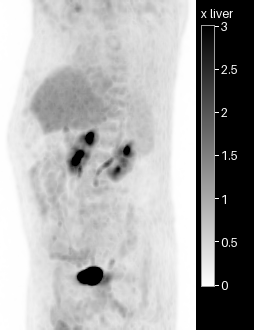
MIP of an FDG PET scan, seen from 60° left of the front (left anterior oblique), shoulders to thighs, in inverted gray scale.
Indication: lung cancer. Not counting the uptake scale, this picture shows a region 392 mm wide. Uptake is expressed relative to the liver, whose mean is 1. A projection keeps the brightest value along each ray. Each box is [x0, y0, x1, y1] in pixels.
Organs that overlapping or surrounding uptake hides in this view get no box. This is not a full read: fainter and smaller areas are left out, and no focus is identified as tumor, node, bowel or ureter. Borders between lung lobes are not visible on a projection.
| Structure | Location | Uptake |
|---|---|---|
| liver | [27, 65, 110, 135] | around 1.1 on the scale as projected |
| spleen | [108, 84, 157, 150] | around 0.7 on the scale as projected |
| right kidney | [62, 117, 104, 175] | peak above the display maximum of 3 x liver |
| left kidney | [100, 127, 142, 180] | peak above the display maximum of 3 x liver |
| bladder | [74, 264, 108, 288] | peak above the display maximum of 3 x liver |